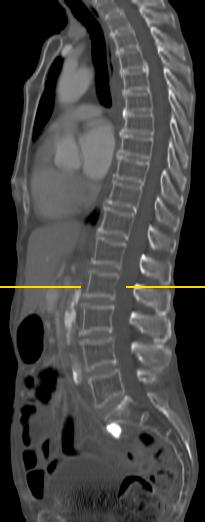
Sagittal CT along the spine; the yellow line, broken over the vertebra, marks the level of the next picture.
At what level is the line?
The slice is at L2.
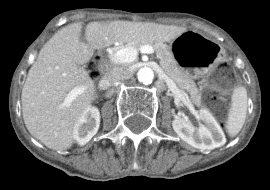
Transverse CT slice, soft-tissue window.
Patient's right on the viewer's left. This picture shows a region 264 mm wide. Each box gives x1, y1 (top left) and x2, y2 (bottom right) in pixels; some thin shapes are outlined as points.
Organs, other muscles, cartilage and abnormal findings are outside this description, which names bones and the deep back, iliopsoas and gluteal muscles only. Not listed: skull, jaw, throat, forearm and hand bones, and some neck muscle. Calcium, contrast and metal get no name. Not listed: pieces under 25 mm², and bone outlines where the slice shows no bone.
Anatomy:
L2: outline 122,84 147,89 153,87 158,103 155,126 162,134 178,139 157,140 143,136 136,149 129,136 120,137 118,142 102,137 115,129 119,122 117,98
Left rib 9: x1=244 y1=72 x2=249 y2=82
Left rib 10: x1=248 y1=100 x2=252 y2=111
Left rib 11: x1=228 y1=138 x2=238 y2=145
Right rib 10: x1=16 y1=101 x2=19 y2=114
Right rib 11: x1=31 y1=138 x2=41 y2=147
Left paraspinal muscles: x1=142 y1=143 x2=195 y2=173
Right paraspinal muscles: x1=73 y1=144 x2=130 y2=174
Left psoas muscle: x1=162 y1=98 x2=170 y2=126
Right psoas muscle: x1=102 y1=101 x2=112 y2=126